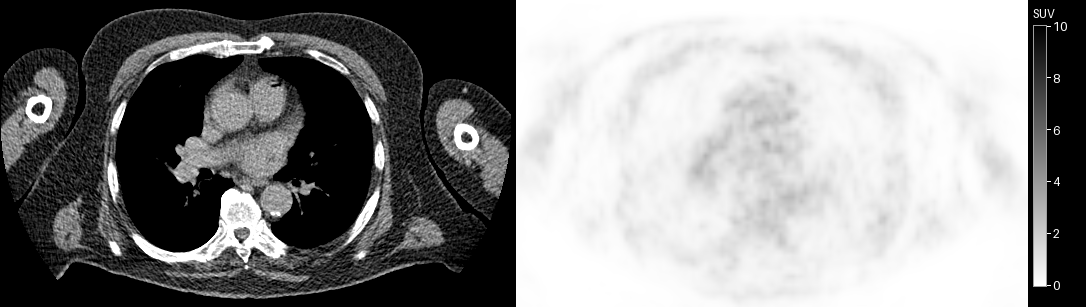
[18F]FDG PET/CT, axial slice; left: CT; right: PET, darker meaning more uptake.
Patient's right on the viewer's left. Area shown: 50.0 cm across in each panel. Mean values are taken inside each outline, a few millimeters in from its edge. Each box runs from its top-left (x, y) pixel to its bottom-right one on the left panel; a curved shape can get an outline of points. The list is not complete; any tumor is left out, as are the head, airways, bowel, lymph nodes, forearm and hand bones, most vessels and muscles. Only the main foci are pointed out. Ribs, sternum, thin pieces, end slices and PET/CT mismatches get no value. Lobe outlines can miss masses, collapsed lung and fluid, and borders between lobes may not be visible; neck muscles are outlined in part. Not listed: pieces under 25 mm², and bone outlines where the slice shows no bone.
Thoracic level.
Lower lobe of the left lung (272, 169) to (370, 247) and (278, 171) to (297, 182): mean SUV 0.6. Lower lobe of the right lung, (123, 177) to (233, 251), mean SUV 0.6. Middle lobe of the right lung, (117, 101) to (202, 188), mean SUV 0.5. Upper lobe of the left lung, (260, 57) to (371, 179), mean SUV 0.4. The upper lobe of the right lung is at (124, 55) to (242, 117), mean SUV 0.3. The left atrium is at (237, 138) to (277, 171). The aorta is at (211, 92) to (251, 130) and (260, 184) to (291, 216), mean SUV 1.9. The pulmonary trunk is at (251, 77) to (283, 119), mean SUV 1.7. Pulmonary artery at (192, 154) to (219, 166). Left paraspinal muscles (251, 252) to (285, 271): mean SUV 0.6. The right paraspinal muscles are at (206, 252) to (239, 271), mean SUV 0.7. Left humerus, (454, 124) to (478, 149), mean SUV 0.6. Right humerus, (26, 95) to (51, 122), mean SUV 0.8. Right scapula: (110, 243) to (118, 252). Sternum: (228, 38) to (264, 53). Vertebrae (parts of two levels): outline (229, 189) (248, 195) (254, 201) (259, 209) (257, 236) (270, 244) (277, 256) (269, 256) (256, 245) (248, 247) (246, 240) (251, 229) (240, 225) (233, 229) (239, 245) (229, 243) (208, 259) (212, 249) (228, 236) (228, 223) (221, 216) (221, 197) and (237, 248) to (250, 260). Right ribs: (147, 54) to (173, 71) and (111, 103) to (125, 133) and (107, 164) to (117, 202) and outline (220, 224) (224, 234) (205, 260) (167, 262) (146, 253) (134, 237) (142, 238) (161, 251) (190, 252) (204, 245). Left ribs at (316, 54) to (348, 73) and (366, 98) to (377, 122) and (375, 143) to (384, 170) and outline (375, 192) (377, 192) (377, 199) (370, 217) (356, 236) (345, 245) (358, 217) (365, 210) (366, 204) and outline (264, 222) (273, 236) (285, 246) (286, 253) (284, 255) (280, 254) (261, 235) (260, 227).